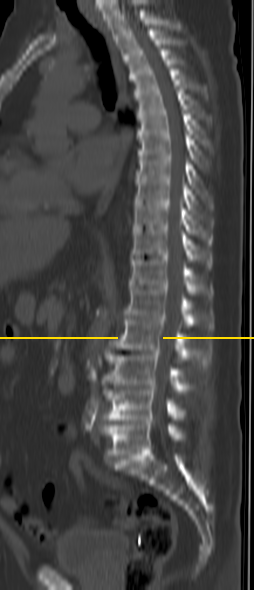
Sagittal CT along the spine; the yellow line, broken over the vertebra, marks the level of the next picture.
The slice is at L2.
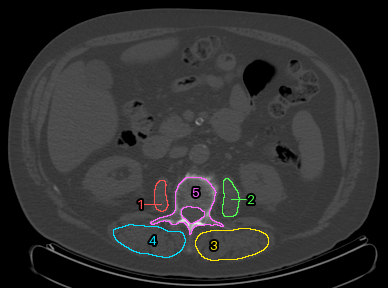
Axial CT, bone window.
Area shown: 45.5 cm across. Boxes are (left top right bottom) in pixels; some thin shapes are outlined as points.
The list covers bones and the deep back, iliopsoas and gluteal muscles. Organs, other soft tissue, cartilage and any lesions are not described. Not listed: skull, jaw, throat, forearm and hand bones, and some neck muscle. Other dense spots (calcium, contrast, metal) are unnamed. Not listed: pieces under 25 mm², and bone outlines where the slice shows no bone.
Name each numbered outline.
1: right psoas
2: left psoas
3: left deep back muscles
4: right deep back muscles
5: L2 vertebra